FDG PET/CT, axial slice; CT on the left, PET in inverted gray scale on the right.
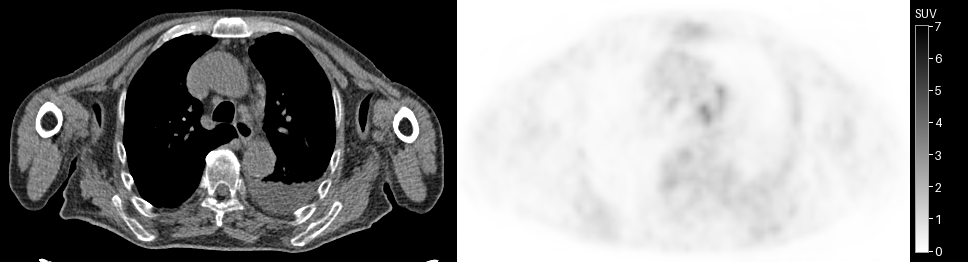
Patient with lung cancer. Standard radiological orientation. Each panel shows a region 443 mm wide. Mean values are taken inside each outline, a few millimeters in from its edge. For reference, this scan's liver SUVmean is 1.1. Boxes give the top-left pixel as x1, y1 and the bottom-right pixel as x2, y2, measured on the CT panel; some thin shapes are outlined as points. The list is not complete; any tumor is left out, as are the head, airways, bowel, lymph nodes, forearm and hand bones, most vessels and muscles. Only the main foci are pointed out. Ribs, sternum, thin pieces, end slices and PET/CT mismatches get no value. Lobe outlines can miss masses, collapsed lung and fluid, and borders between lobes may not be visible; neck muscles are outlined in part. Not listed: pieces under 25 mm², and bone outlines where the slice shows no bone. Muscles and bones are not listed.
Chest.
Structures:
- Lower lobe of the left lung: x1=252 y1=151 x2=325 y2=212; mean SUV 0.9, below the liver
- Lower lobe of the right lung: outline 226,126 234,129 234,135 206,153 199,181 183,201 173,207 164,207 152,204 141,195 137,183 193,159 213,146 226,133; mean SUV 0.2, well below the liver
- Upper lobe of the left lung: x1=249 y1=33 x2=334 y2=168; mean SUV 0.3, well below the liver
- Upper lobe of the right lung: x1=124 y1=36 x2=225 y2=182; mean SUV 0.2, well below the liver
- Aorta: x1=203 y1=53 x2=248 y2=96 and x1=243 y1=140 x2=274 y2=176; mean SUV 1.0, similar to the liver